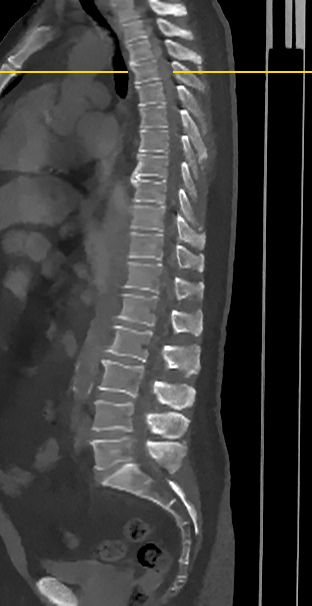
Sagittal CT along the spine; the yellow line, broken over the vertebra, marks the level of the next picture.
The line crosses the T4 vertebral body.
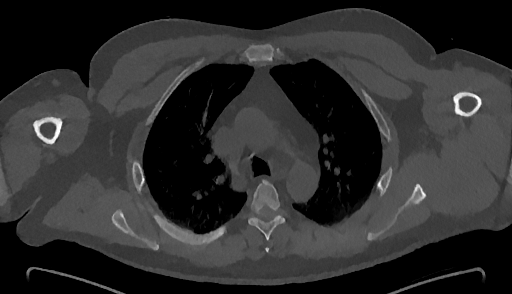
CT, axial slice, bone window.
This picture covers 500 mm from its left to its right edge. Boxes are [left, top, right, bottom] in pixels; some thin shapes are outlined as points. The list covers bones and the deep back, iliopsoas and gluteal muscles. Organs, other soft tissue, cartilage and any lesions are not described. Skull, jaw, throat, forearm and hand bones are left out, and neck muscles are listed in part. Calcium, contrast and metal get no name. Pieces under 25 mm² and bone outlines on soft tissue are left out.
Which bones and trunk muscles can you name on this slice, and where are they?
The T4 vertebra is at [250, 182, 280, 212] and [249, 217, 283, 241]. Left 3rd rib at outline 360,88 364,89 365,93 376,104 377,110 387,123 390,136 388,137 381,130. Left 4th rib at [378, 164, 391, 193]. The right 3rd rib is at outline 200,59 203,62 174,86 160,104 159,110 149,119 155,104 172,81 184,69. The right 4th rib is at [132, 158, 143, 190]. Right 5th rib at outline 154,212 181,231 203,235 227,226 227,233 208,244 189,244 164,231 152,216. Sternum at [244, 44, 274, 64]. Left humerus: [454, 91, 481, 116]. The right humerus is at [32, 116, 62, 144]. Left scapula: outline 416,185 423,188 423,201 420,204 405,207 387,230 377,238 368,238 370,232 381,231 393,221 399,209 410,198. The right scapula is at outline 115,211 123,214 133,232 157,243 157,248 150,247 116,227 112,222 112,214. Left deep back muscles: [272, 226, 308, 250]. Right deep back muscles at [228, 228, 262, 251].